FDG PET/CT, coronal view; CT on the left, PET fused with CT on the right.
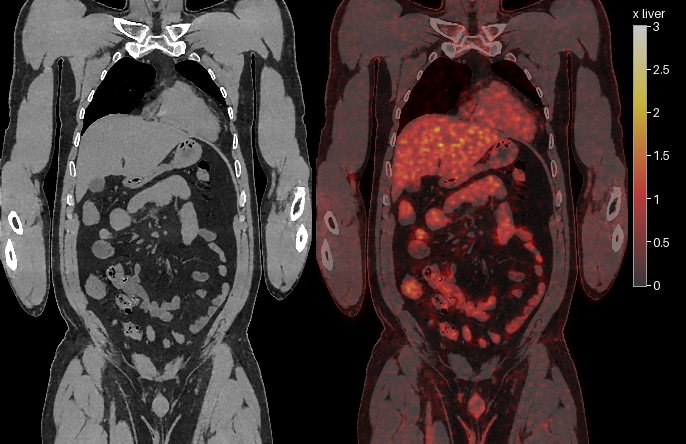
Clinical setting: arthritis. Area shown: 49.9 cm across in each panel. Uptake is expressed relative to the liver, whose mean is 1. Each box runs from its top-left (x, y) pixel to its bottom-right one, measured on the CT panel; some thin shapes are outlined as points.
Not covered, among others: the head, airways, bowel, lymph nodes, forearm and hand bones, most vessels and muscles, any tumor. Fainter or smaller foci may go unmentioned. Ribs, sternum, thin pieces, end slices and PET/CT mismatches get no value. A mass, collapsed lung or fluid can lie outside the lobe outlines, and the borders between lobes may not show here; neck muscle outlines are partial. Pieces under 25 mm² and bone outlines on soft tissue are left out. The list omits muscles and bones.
The plane lies in the front part of the trunk.
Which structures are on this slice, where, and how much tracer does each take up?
Anatomy and uptake:
- Gallbladder: (89, 176) to (104, 190); mean uptake 0.6 times the liver's
- Liver: (75, 113) to (189, 200); here 1.0 times the whole liver's mean
- Right middle lobe: (81, 84) to (145, 130); mean uptake 0.1 times the liver's
- Left upper lobe: outline (190, 59) (196, 60) (209, 71) (211, 78) (223, 95) (224, 104) (175, 68) (175, 65) (180, 60); mean uptake 0.1 times the liver's
- Right upper lobe: (100, 56) to (153, 88); mean uptake 0.1 times the liver's
- Stomach: outline (188, 138) (195, 139) (201, 146) (200, 157) (195, 162) (181, 167) (172, 164) (170, 168) (166, 168) (147, 179) (139, 187) (126, 187) (121, 183) (121, 180) (126, 175) (140, 175) (148, 173) (157, 165) (170, 165) (178, 143) (182, 139); mean uptake 0.5 times the liver's
- Right ventricle: (157, 83) to (217, 138); mean uptake 0.7 times the liver's